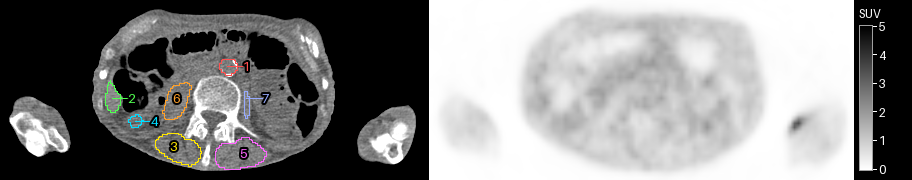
PET/CT with FDG, transverse slice; CT on the left, PET in inverted gray scale on the right.
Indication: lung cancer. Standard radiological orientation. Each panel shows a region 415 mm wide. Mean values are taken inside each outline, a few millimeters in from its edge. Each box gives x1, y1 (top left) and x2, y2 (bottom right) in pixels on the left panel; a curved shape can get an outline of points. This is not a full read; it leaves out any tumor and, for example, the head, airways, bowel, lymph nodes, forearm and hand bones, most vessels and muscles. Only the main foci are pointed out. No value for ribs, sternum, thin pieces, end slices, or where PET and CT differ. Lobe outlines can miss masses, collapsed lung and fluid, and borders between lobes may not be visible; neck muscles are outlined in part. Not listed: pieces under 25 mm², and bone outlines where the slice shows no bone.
Abdominal level.
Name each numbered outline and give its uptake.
1: aorta, mean SUV 1.7
2: liver, mean SUV 1.6
3: right paraspinal muscles, mean SUV 0.8
4: right kidney
5: left paraspinal muscles, mean SUV 0.8
6: right psoas muscle, mean SUV 1.3
7: left psoas muscle
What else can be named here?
Right humerus: x1=11 y1=112 x2=66 y2=150; mean SUV 0.7
Vertebrae (parts of two levels): x1=184 y1=76 x2=257 y2=142 and x1=195 y1=125 x2=206 y2=138 and x1=215 y1=126 x2=226 y2=139 and x1=202 y1=147 x2=209 y2=166; mean SUV 1.3
Right rib: x1=101 y1=71 x2=106 y2=78